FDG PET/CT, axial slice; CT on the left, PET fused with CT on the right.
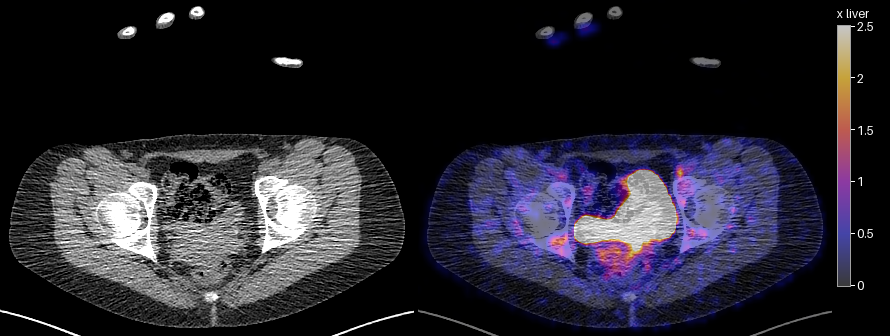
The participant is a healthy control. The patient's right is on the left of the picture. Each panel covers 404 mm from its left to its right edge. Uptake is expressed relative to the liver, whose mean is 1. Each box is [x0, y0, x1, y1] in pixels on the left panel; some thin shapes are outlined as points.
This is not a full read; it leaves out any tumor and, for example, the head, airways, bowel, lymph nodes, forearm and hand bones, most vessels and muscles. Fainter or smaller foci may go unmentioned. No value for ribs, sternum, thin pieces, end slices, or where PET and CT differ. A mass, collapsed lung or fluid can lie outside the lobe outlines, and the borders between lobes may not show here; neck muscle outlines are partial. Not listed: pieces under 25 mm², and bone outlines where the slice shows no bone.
The slice passes through the pelvis.
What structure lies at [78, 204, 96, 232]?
Right gluteus minimus.
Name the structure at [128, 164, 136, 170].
Right external iliac or femoral artery.
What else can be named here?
Coccyx or lowest sacrum: [206, 292, 216, 300]
Left hip bone around the acetabulum: [254, 176, 304, 252]; mean uptake 0.7 times the liver's
Right femur: [95, 191, 140, 237]; mean uptake 0.3 times the liver's
Left external iliac or femoral artery: [271, 156, 279, 166]
Left femur: [274, 183, 316, 228]; mean uptake 0.2 times the liver's
Urinary bladder: [223, 202, 243, 221]; over 2.5 x liver, where the scale ends
Right iliopsoas: [98, 159, 131, 183]; mean uptake 0.2 times the liver's
Right gluteus medius: [52, 188, 87, 241]; mean uptake 0.3 times the liver's
Left gluteus minimus: [316, 173, 335, 226]
Right gluteus maximus: outline 62,231 91,247 144,265 155,275 185,290 190,301 185,306 174,306 121,281 75,266 60,249; mean uptake 0.2 times the liver's
Left iliopsoas: [274, 150, 313, 178]; mean uptake 0.3 times the liver's
Right hip bone around the acetabulum: [112, 182, 158, 260]; mean uptake 0.7 times the liver's
Left gluteus medius: [322, 176, 355, 234]; mean uptake 0.3 times the liver's
Left external iliac or femoral vein: [259, 161, 271, 174]
Right external iliac or femoral vein: [135, 167, 148, 178]
Left gluteus maximus: outline 351,222 356,225 356,241 341,257 264,297 245,303 229,300 229,293 235,285 258,273 272,259 295,252; mean uptake 0.2 times the liver's
On PET there is increased uptake at [156, 170, 258, 253], in or next to the urinary bladder (peak over 2.5 x liver, where the scale ends). The bladder's area of uptake on PET is larger than its outline on the CT.